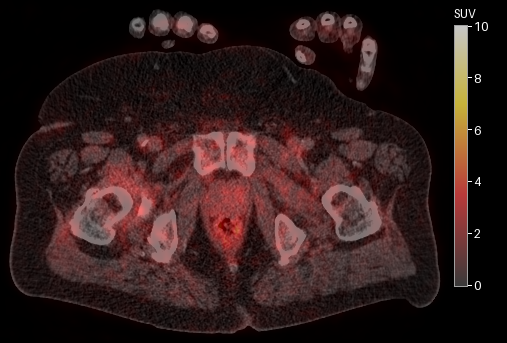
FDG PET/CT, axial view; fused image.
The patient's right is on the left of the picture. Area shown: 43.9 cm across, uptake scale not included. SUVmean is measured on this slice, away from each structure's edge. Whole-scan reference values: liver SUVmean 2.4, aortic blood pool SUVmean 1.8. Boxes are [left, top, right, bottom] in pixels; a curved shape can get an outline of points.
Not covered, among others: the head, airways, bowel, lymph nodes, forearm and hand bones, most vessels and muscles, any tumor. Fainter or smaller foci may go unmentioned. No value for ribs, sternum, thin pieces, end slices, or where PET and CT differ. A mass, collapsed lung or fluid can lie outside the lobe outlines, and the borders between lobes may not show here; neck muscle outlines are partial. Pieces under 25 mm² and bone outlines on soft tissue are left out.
The slice passes through the pelvis.
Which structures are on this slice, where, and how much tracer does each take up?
Left femoral artery at [302, 138, 314, 149]. Right femoral artery at [138, 135, 147, 146]. Left femoral vein: [288, 138, 300, 147]. Right femoral vein at [148, 136, 161, 151]. Left gluteus maximus [255, 235, 406, 304]: SUVmean about 0.7. Right gluteus maximus [51, 241, 214, 308]: SUVmean about 0.8. Left iliopsoas [319, 156, 348, 181]: SUVmean about 1.1. Right iliopsoas [102, 150, 134, 178]: SUVmean about 1.5. The left pubic bone is at [227, 132, 255, 177], SUVmean about 2.1. Left ischium, [275, 213, 304, 264], SUVmean about 1.5. Right ischium [147, 210, 177, 263]: SUVmean about 1.5. Right pubic bone [193, 132, 223, 175]: SUVmean about 2.0. The left femur is at [321, 184, 381, 240], SUVmean about 0.9. Right femur, [70, 186, 132, 244], SUVmean about 1.0.
There is increased uptake outside the named organs at [235, 226, 238, 233] (peak SUV 4.5 in this picture).